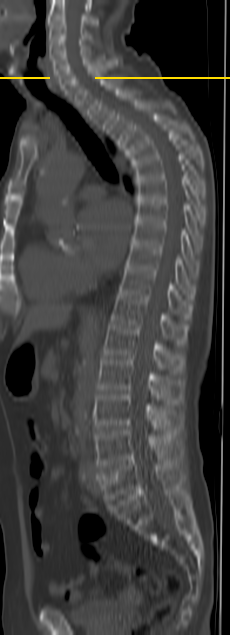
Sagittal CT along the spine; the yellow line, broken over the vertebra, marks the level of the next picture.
Level: C6.
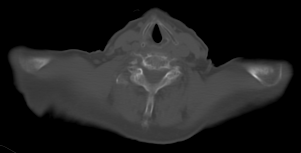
Axial CT, bone window.
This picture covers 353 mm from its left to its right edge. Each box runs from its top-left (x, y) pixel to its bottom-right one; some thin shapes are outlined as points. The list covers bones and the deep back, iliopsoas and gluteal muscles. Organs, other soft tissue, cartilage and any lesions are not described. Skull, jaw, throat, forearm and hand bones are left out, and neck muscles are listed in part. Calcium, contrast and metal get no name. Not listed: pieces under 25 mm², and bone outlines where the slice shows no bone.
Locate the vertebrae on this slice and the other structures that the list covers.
| Structure | Location |
|---|---|
| C6 | (134, 54) to (177, 69) |
| part of C7 | outline (132, 65) (140, 68) (151, 84) (160, 81) (172, 69) (177, 69) (180, 75) (151, 95) (142, 85) (131, 80) (127, 67) |
| part of T1 | (144, 96) to (153, 116) and (116, 75) to (126, 83) |
| left clavicle | (249, 67) to (271, 79) |
| right clavicle | (32, 59) to (47, 66) |
| left paraspinal muscles (part) | (155, 92) to (179, 120) |
| right paraspinal muscles (part) | (118, 86) to (142, 116) |